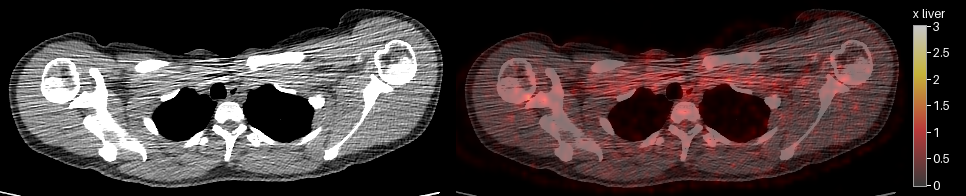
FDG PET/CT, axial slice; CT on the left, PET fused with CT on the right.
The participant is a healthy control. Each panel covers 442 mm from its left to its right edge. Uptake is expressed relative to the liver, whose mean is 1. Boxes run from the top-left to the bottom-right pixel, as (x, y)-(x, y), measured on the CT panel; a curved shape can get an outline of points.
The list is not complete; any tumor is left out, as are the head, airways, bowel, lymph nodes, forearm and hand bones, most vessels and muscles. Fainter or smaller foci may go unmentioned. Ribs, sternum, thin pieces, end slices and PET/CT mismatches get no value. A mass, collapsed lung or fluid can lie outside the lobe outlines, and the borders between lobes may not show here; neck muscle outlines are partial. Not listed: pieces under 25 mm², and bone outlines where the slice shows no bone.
Level of the thoracic inlet.
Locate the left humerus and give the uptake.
At (374, 40)-(416, 85); mean uptake 0.3 times the liver's.
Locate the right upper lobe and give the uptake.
At (154, 89)-(214, 139); mean uptake 0.2 times the liver's.
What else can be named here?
Left deep back muscles: (234, 140)-(258, 162); mean uptake 0.2 times the liver's
Vertebrae (parts of two levels): (216, 101)-(242, 122) and (236, 124)-(244, 131) and (213, 129)-(239, 159) and (248, 133)-(258, 145) and (200, 138)-(207, 143); mean uptake 0.7 times the liver's
Right humerus: (41, 58)-(79, 103); mean uptake 0.4 times the liver's
Left clavicle: (247, 52)-(304, 69)
Right deep back muscles: (197, 137)-(224, 160); mean uptake 0.4 times the liver's
Right clavicle: (135, 60)-(168, 73)
Left ribs: (274, 84)-(295, 92) and (308, 98)-(324, 108) and (300, 127)-(319, 143) and (251, 128)-(274, 143)
Right ribs: (160, 90)-(178, 100) and (145, 118)-(156, 134) and (185, 132)-(202, 146)
Right scapula: outline (92, 68) (102, 77) (107, 94) (106, 112) (127, 133) (124, 138) (136, 139) (143, 145) (144, 158) (135, 151) (122, 149) (115, 159) (107, 160) (99, 152) (100, 141) (83, 124) (85, 110) (69, 107) (80, 93) (95, 89) (96, 81) (89, 72); mean uptake 0.5 times the liver's
Left scapula: outline (372, 74) (391, 85) (392, 89) (377, 96) (351, 138) (332, 158) (325, 158) (325, 150) (346, 136) (360, 120) (364, 103) (360, 91); mean uptake 0.4 times the liver's
Left upper lobe: (244, 85)-(311, 141); mean uptake 0.2 times the liver's